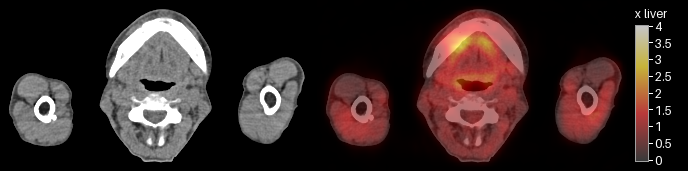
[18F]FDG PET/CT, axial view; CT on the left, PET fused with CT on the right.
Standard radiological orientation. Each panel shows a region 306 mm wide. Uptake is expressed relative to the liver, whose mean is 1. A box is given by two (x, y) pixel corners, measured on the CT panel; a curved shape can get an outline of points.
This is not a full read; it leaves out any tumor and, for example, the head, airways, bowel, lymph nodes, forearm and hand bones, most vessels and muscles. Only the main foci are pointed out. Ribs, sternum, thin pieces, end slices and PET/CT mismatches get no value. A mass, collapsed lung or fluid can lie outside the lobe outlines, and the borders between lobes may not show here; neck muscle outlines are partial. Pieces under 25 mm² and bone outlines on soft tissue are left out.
Level of the upper cervical spine.
| Structure | Location | Uptake |
|---|---|---|
| left humerus | (260, 85)-(280, 114) | about 0.6 x liver |
| right humerus | (34, 96)-(54, 122) | about 0.5 x liver |
| cervical vertebrae (parts of two levels) | (128, 98)-(180, 126) and (159, 134)-(163, 144) | - |
Increased uptake at the level of the upper neck, near the midline, in front of the spine covers (122, 25)-(194, 93) (up to 3.0 x liver). Focal uptake in the left arm or shoulder, at (269, 106)-(285, 122): up to 1.6 x liver.